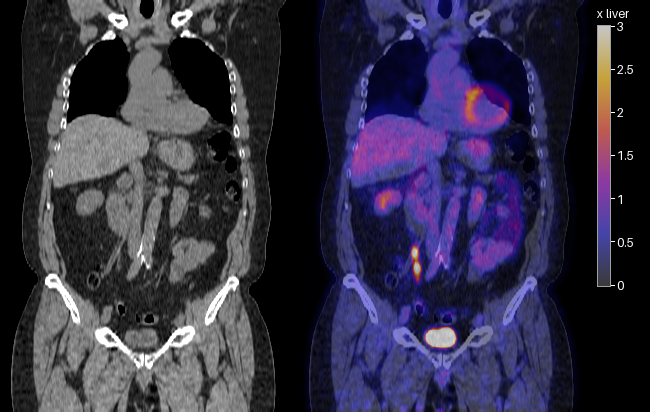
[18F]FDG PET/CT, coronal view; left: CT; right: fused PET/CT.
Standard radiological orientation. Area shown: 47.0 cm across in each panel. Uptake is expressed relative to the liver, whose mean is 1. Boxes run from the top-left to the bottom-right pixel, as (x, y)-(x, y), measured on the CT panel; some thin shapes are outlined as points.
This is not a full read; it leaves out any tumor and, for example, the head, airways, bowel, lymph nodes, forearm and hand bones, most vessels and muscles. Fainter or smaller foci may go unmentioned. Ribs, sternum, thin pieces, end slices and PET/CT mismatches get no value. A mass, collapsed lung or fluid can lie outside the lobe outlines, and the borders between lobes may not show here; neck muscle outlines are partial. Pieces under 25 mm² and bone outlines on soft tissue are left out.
The plane lies in the middle of the trunk.
The urinary bladder is at (125, 331)-(157, 345), peak above 3 times the liver's mean, the top of the scale. Right kidney (76, 190)-(103, 214): mean uptake 1.3 times the liver's. Liver, (53, 115)-(149, 186), mean uptake on this slice 0.9 times the whole liver's mean. The right middle lobe is at (68, 84)-(126, 121), mean uptake 0.3 times the liver's. Left upper lobe (168, 41)-(232, 124): mean uptake 0.2 times the liver's. The right upper lobe is at (71, 41)-(128, 90), mean uptake 0.2 times the liver's. Pancreas at (180, 175)-(197, 183). Stomach (159, 140)-(193, 171): mean uptake 0.8 times the liver's. Left thyroid lobe at (146, 3)-(160, 24). Right thyroid lobe: (133, 3)-(145, 27). The myocardium is at outline (175, 97) (185, 97) (186, 100) (193, 100) (194, 103) (204, 106) (208, 112) (208, 118) (202, 130) (197, 130) (196, 133) (170, 133) (169, 130) (165, 130) (162, 127) (158, 115) (164, 115) (166, 121) (173, 128) (179, 128) (180, 131) (189, 131) (190, 128) (196, 128) (202, 121) (202, 112) (195, 108) (194, 105) (189, 105) (188, 102) (181, 102) (175, 108) (170, 108) (168, 105) (169, 100) (174, 100), mean uptake 1.1 times the liver's. The right atrium is at (121, 91)-(152, 127), mean uptake 0.6 times the liver's. Left ventricle (159, 103)-(201, 130): mean uptake 1.0 times the liver's. The right ventricle is at (152, 115)-(164, 130). Aorta (128, 50)-(163, 105) and (140, 194)-(161, 255): mean uptake 0.8 times the liver's. The left common iliac artery is at (144, 253)-(151, 267). Left external iliac artery: (178, 312)-(183, 317). Right common iliac artery (127, 253)-(144, 280): mean uptake 0.8 times the liver's. Right external iliac artery: (103, 306)-(111, 311). Left external iliac or femoral vein at (174, 318)-(183, 327). Right external iliac or femoral vein at (101, 312)-(109, 324). The inferior vena cava is at (128, 194)-(140, 255) and (129, 159)-(142, 177) and (135, 128)-(146, 136). The portal and splenic vein is at (177, 175)-(180, 177). Pulmonary artery, (154, 69)-(171, 93), mean uptake 0.8 times the liver's. Right gluteus medius: (41, 303)-(47, 317). Left gluteus minimus: (219, 293)-(234, 324). The right gluteus minimus is at (50, 290)-(66, 320), mean uptake 0.3 times the liver's. The left iliopsoas is at outline (216, 284) (223, 284) (221, 292) (210, 303) (203, 318) (204, 327) (207, 328) (207, 336) (215, 337) (218, 343) (218, 361) (215, 374) (208, 374) (202, 343) (193, 325) (188, 324) (185, 312) (189, 300) (190, 303) (193, 300) (202, 300) (209, 290) (214, 289), mean uptake 0.3 times the liver's. Right iliopsoas (67, 290)-(98, 370): mean uptake 0.4 times the liver's. Left acetabulum and pubic bone outline (187, 325) (191, 325) (194, 328) (193, 336) (189, 342) (184, 342) (183, 345) (169, 345) (168, 349) (165, 349) (155, 359) (151, 367) (146, 367) (145, 356) (158, 353) (175, 331) (178, 331) (179, 328) (186, 328): mean uptake 0.3 times the liver's. The left ilium is at outline (232, 275) (233, 278) (237, 278) (236, 286) (234, 289) (227, 290) (226, 296) (221, 305) (218, 306) (213, 320) (210, 321) (210, 324) (206, 324) (205, 318) (208, 309), mean uptake 0.5 times the liver's. Right acetabulum and pubic bone outline (97, 328) (109, 328) (117, 339) (124, 346) (127, 346) (128, 350) (136, 353) (137, 356) (142, 356) (141, 367) (137, 367) (133, 359) (129, 358) (121, 349) (118, 349) (117, 345) (105, 345) (104, 342) (99, 342) (96, 336): mean uptake 0.5 times the liver's. Right ilium outline (48, 275) (56, 275) (61, 286) (68, 293) (77, 309) (79, 324) (75, 324) (70, 309) (64, 302) (59, 290) (55, 286) (48, 286) (45, 283) (45, 278): mean uptake 0.6 times the liver's. Left clavicle, (172, 9)-(191, 27), mean uptake 0.3 times the liver's. The right clavicle is at (109, 12)-(126, 27), mean uptake 0.6 times the liver's. Right ribs: (102, 31)-(114, 40) and (86, 47)-(91, 55) and (69, 66)-(74, 74) and (64, 78)-(69, 86) and (64, 91)-(68, 96) and (63, 103)-(67, 111) and (61, 119)-(65, 127) and (55, 144)-(59, 149) and (49, 169)-(52, 177). Left ribs: (181, 31)-(194, 36) and (206, 44)-(212, 49) and (225, 59)-(231, 68) and (229, 72)-(234, 80) and (230, 87)-(234, 93) and (231, 103)-(235, 114) and (234, 125)-(238, 136) and (240, 150)-(243, 158) and (244, 178)-(247, 186).
There is also increased uptake at (116, 262)-(122, 277) and (113, 247)-(119, 258) (highest among them: peak above 3 times the liver's mean, the top of the scale), outside the named organs.